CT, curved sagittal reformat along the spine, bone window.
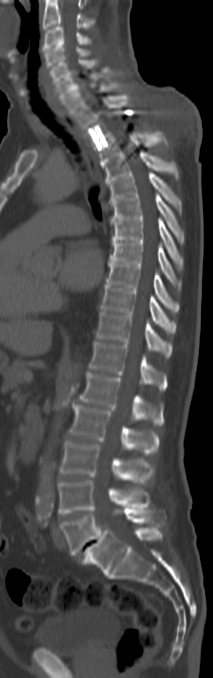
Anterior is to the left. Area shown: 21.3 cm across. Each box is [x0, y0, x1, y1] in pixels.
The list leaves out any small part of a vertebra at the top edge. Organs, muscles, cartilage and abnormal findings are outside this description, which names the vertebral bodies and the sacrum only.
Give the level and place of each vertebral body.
[{"structure": "C2", "location": "[43, 0, 61, 29] (only partly shown)"}, {"structure": "C3", "location": "[45, 28, 63, 45]"}, {"structure": "C4", "location": "[46, 46, 63, 63]"}, {"structure": "C5", "location": "[51, 65, 67, 79]"}, {"structure": "C6", "location": "[57, 79, 72, 92]"}, {"structure": "C7", "location": "[62, 90, 81, 109]"}, {"structure": "T1", "location": "[75, 105, 92, 116]"}, {"structure": "T2", "location": "[73, 114, 116, 148]"}, {"structure": "T3", "location": "[101, 144, 120, 164]"}, {"structure": "T4", "location": "[105, 160, 129, 179]"}, {"structure": "T5", "location": "[109, 177, 136, 198]"}, {"structure": "T6", "location": "[114, 198, 142, 218]"}, {"structure": "T7", "location": "[115, 219, 142, 239]"}, {"structure": "T8", "location": "[114, 243, 142, 263]"}, {"structure": "T9", "location": "[109, 265, 140, 287]"}, {"structure": "T10", "location": "[104, 288, 136, 313]"}, {"structure": "T11", "location": "[98, 315, 130, 338]"}, {"structure": "T12", "location": "[91, 344, 126, 371]"}, {"structure": "L1", "location": "[83, 375, 119, 404]"}, {"structure": "L2", "location": "[72, 405, 108, 437]"}, {"structure": "L3", "location": "[62, 443, 98, 473]"}, {"structure": "L4", "location": "[59, 481, 94, 512]"}, {"structure": "L5", "location": "[62, 522, 78, 551]"}, {"structure": "sacrum and coccyx", "location": "[82, 546, 195, 665]"}]